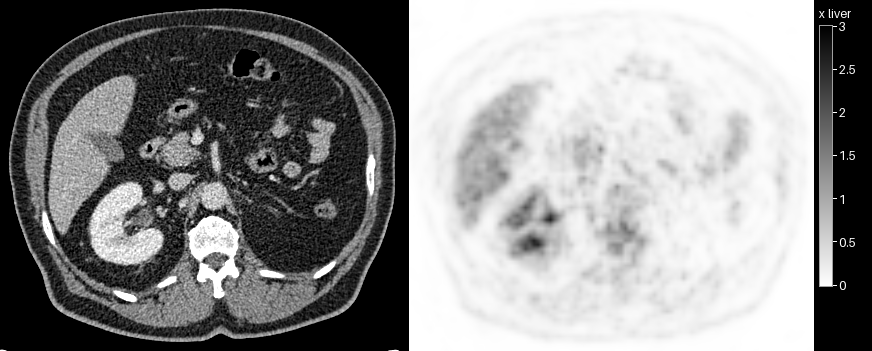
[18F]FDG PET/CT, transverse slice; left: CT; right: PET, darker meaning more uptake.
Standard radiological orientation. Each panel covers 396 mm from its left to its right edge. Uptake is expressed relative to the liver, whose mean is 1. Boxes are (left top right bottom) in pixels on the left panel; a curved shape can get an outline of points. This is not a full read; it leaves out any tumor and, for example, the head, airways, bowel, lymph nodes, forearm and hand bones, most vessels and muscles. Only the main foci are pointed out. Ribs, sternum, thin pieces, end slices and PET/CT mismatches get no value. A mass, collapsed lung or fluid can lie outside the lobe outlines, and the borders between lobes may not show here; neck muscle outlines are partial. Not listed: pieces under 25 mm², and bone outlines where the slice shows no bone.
The slice passes through the abdomen.
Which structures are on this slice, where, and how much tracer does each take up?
On this slice:
- Gallbladder: (88 133 123 159); about 0.8 x liver
- Right kidney: (90 182 163 264); about 1.1 x liver
- Liver: (48 76 135 233); here 0.9 times the whole liver's mean
- Pancreas: (162 131 198 166); about 0.8 x liver
- Stomach with its contents: (167 99 195 119); about 0.3 x liver
- Aorta: (202 182 227 209); about 0.7 x liver
- IVC: (168 173 191 189); about 0.6 x liver
- Left paraspinal muscles: (225 270 304 318); about 0.2 x liver
- Right paraspinal muscles: (135 277 211 323); about 0.3 x liver
- Vertebrae (parts of two levels): (190 216 238 276) and (198 262 206 281) and outline 225,265 229,267 231,273 227,273 220,279 223,295 215,296 215,282 209,276 204,276 204,271 207,268 218,273; about 1.1 x liver
- Right ribs: (42 211 54 243) and (158 277 175 287) and (115 290 135 300)
- Left ribs: (367 154 374 192) and (315 262 335 276) and (260 271 283 276)
Increased uptake in or close to the right kidney lies at (115 238 132 248) and (136 214 144 221); highest among them: up to 2.6 x liver.